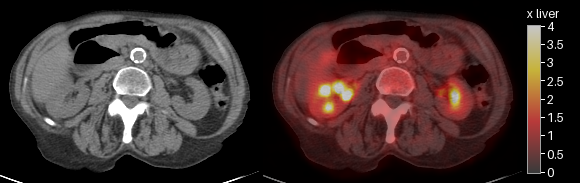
FDG PET/CT, axial view; CT on the left, PET fused with CT on the right.
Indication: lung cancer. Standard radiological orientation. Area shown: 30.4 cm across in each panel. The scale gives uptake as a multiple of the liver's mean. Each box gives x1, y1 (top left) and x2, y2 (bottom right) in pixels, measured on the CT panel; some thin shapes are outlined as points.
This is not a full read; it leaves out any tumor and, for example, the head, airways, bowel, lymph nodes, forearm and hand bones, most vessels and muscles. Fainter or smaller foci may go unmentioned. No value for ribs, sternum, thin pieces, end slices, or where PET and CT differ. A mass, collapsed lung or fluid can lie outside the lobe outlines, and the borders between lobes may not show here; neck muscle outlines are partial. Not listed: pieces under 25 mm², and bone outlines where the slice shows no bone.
The slice passes through the abdomen.
Left kidney, x1=173 y1=77 x2=210 y2=118, mean uptake 1.4 times the liver's. The right kidney is at x1=46 y1=76 x2=89 y2=117, mean uptake 2.6 times the liver's. Liver, x1=32 y1=40 x2=69 y2=102, mean uptake on this slice 0.9 times the whole liver's mean. The stomach is at x1=168 y1=42 x2=199 y2=72, mean uptake 0.7 times the liver's. Aorta at x1=131 y1=48 x2=145 y2=62. The left deep back muscles are at x1=134 y1=115 x2=179 y2=154, mean uptake 0.5 times the liver's. Right deep back muscles, x1=74 y1=114 x2=121 y2=156, mean uptake 0.5 times the liver's. The left psoas is at x1=154 y1=77 x2=168 y2=105. Right psoas, x1=90 y1=76 x2=105 y2=103, mean uptake 0.7 times the liver's. The vertebrae (parts of two levels) are at x1=113 y1=67 x2=150 y2=95 and outline 118,101 129,110 140,105 143,107 143,111 132,123 128,142 123,141 125,124 122,116 113,113 and x1=108 y1=101 x2=117 y2=114, mean uptake 1.2 times the liver's. The right rib is at x1=45 y1=118 x2=53 y2=124.
Increased uptake in or close to the left kidney lies at x1=186 y1=86 x2=197 y2=108; peak above 4 times the liver's mean, the top of the scale. On PET there is increased uptake at x1=54 y1=79 x2=92 y2=113, in or next to the right kidney (peak above 4 times the liver's mean, the top of the scale).